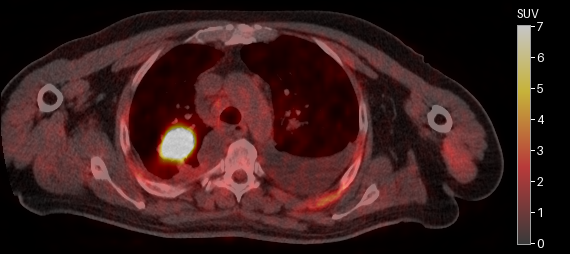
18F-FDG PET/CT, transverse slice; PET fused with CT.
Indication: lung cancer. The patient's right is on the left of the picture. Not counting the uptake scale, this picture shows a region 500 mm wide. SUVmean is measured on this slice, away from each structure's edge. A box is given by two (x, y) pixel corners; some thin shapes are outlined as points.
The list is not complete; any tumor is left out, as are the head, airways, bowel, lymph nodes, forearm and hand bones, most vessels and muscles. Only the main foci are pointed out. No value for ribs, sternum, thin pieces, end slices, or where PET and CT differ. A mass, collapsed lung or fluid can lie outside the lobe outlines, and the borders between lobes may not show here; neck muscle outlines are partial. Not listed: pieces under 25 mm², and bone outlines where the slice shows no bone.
Thoracic level.
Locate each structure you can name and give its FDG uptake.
The left lower lobe is at (275, 140)-(348, 156). The left upper lobe is at (241, 38)-(357, 142), SUVmean 0.8. Right upper lobe (129, 46)-(219, 176): SUVmean 0.6. Aorta (226, 73)-(271, 141): SUVmean 1.2. The left deep back muscles are at (243, 190)-(277, 214), SUVmean 1.0. Right deep back muscles (198, 189)-(234, 211): SUVmean 1.3. Left humerus (428, 105)-(451, 132): SUVmean 0.5. The right humerus is at (37, 84)-(62, 111), SUVmean 0.5. Left scapula: outline (372, 184) (375, 184) (378, 190) (378, 194) (372, 202) (340, 218) (333, 217) (335, 214) (344, 213) (354, 207). Right scapula outline (93, 156) (98, 156) (102, 160) (109, 176) (120, 190) (129, 198) (142, 202) (142, 207) (137, 207) (125, 198) (108, 181) (94, 176) (91, 169): SUVmean 1.2. The sternum is at (226, 24)-(260, 43). Vertebrae (parts of two levels) (231, 139)-(254, 152) and (206, 147)-(259, 198): SUVmean 1.6. Right ribs at (183, 36)-(196, 43) and (132, 52)-(157, 89) and (121, 122)-(130, 154) and (201, 161)-(223, 185) and (138, 178)-(185, 197). Left ribs at (315, 39)-(342, 66) and (358, 102)-(367, 134) and (338, 159)-(359, 192) and (255, 163)-(263, 175).
A focus of increased uptake lies in the right lung field, in or next to the right upper lobe, at (158, 121)-(197, 167); peak above SUV 7, the top of the scale. There is a focus of increased uptake in the chest, left of the midline, next to a left rib (peak SUV 3.6 in this picture), at (316, 190)-(343, 207). A focus of increased uptake lies in the chest, right of the midline, next to a right rib, at (135, 170)-(144, 179); peak SUV 3.0 in this picture. There is a focus of increased uptake in the chest, left of the midline, next to a left rib (peak SUV 2.6 in this picture), at (356, 154)-(360, 160).